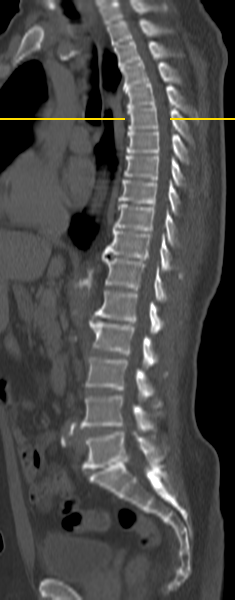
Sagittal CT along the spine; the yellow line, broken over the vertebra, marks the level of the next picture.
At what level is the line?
Level: T6.
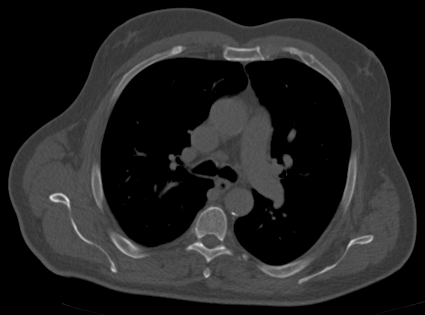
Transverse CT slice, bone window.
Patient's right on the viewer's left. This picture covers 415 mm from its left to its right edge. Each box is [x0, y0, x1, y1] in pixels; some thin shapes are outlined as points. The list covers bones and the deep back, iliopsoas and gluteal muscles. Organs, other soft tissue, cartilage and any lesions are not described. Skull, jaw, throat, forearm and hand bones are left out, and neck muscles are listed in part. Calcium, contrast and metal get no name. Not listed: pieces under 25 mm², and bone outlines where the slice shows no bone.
[{"structure": "part of T5", "location": "[204, 267, 209, 277]"}, {"structure": "T6 vertebra", "location": "[195, 207, 226, 240] and [185, 241, 232, 260]"}, {"structure": "left 4th rib", "location": "outline 312,54 312,57 337,79 343,90 341,93 323,73 305,63 304,60 309,61 310,58 308,57"}, {"structure": "left 5th rib", "location": "[342, 154, 355, 212]"}, {"structure": "left 6th rib", "location": "[258, 259, 309, 277]"}, {"structure": "right 4th rib", "location": "outline 171,50 175,53 154,61 134,73 117,98 111,100 114,90 128,71 156,54"}, {"structure": "right 5th rib", "location": "[91, 165, 103, 209]"}, {"structure": "right 6th rib", "location": "[111, 233, 147, 258]"}, {"structure": "sternum", "location": "[223, 45, 261, 61]"}, {"structure": "left scapula", "location": "outline 363,235 371,235 372,236 371,241 363,244 356,243 351,245 344,255 338,261 339,262 333,267 326,271 317,274 305,281 299,282 300,279 313,275 326,267 334,264 338,260 337,259 338,257 340,256 341,257 343,255 349,242 352,239"}, {"structure": "right scapula", "location": "outline 57,192 64,194 68,198 70,204 71,216 78,231 86,239 99,246 107,254 115,266 116,269 115,272 112,271 110,262 107,256 97,246 84,241 77,234 72,225 68,208 63,203 54,202 49,198 51,194"}, {"structure": "left deep back muscles", "location": "[213, 258, 248, 283]"}, {"structure": "right deep back muscles", "location": "[165, 253, 203, 277]"}]